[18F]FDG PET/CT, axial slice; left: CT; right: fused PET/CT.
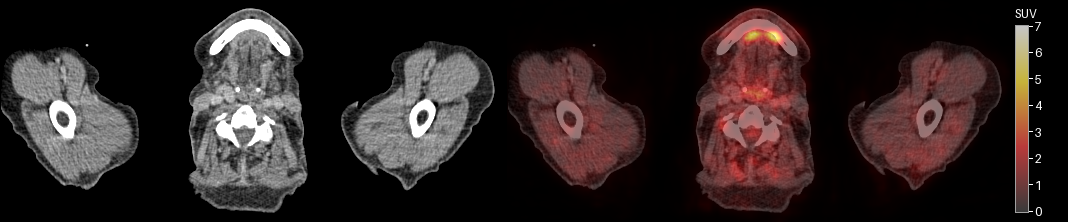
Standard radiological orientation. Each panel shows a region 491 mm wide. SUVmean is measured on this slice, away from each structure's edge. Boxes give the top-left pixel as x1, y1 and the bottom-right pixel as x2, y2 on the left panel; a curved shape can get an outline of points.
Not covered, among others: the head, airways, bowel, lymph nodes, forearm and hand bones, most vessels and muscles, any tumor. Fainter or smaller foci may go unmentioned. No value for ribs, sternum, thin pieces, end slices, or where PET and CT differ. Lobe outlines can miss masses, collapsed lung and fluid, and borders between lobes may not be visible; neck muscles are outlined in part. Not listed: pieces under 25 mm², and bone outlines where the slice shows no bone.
Level of the middle cervical spine.
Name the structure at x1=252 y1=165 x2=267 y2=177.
Left deep back muscles (part).
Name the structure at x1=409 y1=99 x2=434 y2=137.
Left humerus, SUVmean 0.7.
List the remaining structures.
Right humerus: x1=50 y1=100 x2=75 y2=139; SUVmean 0.8
Cervical vertebrae (parts of two levels): x1=233 y1=107 x2=255 y2=126 and x1=249 y1=119 x2=272 y2=146 and x1=216 y1=121 x2=238 y2=146; SUVmean 0.9
A focus of increased uptake lies at the level of the middle of the neck, over 4 cm in front of the spine, at x1=258 y1=31 x2=273 y2=41; peak SUV 5.6 in this picture. A focus of increased uptake lies at the level of the middle of the neck, over 4 cm in front of the spine, near the midline, at x1=238 y1=31 x2=253 y2=39; peak SUV 5.5 in this picture.